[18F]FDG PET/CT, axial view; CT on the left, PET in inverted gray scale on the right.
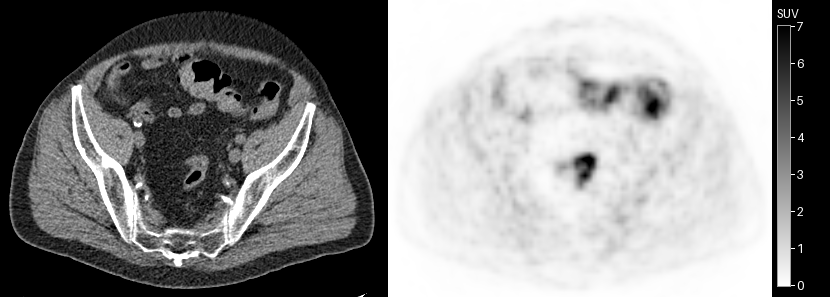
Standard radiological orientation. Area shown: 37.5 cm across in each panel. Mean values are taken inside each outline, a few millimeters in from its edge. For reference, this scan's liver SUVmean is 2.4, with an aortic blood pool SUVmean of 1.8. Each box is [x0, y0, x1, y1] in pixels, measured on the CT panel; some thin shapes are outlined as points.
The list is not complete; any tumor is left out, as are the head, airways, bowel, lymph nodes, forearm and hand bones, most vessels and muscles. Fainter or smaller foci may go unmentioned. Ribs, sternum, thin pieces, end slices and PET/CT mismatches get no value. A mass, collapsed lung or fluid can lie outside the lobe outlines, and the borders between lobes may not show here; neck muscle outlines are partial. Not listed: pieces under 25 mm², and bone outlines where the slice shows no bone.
The slice passes through the pelvis.
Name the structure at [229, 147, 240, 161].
Left iliac vein.
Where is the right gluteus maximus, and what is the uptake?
Outline 34,181 61,207 124,239 136,250 136,260 128,260 46,229 35,217 32,207; mean SUV 0.5.
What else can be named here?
Right gluteus minimus: outline 63,101 67,101 71,140 93,174 93,187 80,177 61,147 55,113; mean SUV 0.6
Sacrum: outline 135,198 140,221 146,230 157,235 166,230 187,230 202,235 214,230 227,216 227,243 214,257 208,257 200,250 194,257 183,258 179,266 160,250 143,250 132,240; mean SUV 0.7
Right iliac vein: [134, 130, 144, 146]
Left gluteus maximus: outline 346,205 350,227 342,235 266,250 231,266 221,261 228,251 269,228 330,215; mean SUV 0.6
Right iliopsoas muscle: [84, 98, 131, 160]; mean SUV 0.8
Left iliac artery: [235, 134, 245, 143]
Right iliac bone: outline 77,85 80,85 80,100 93,137 122,167 130,187 133,220 131,229 124,235 120,234 101,197 94,171 75,144 72,87; mean SUV 1.1
Left gluteus medius: [266, 127, 348, 220]; mean SUV 0.8
Left iliac bone: outline 308,102 314,105 314,110 301,160 274,187 239,238 229,243 231,202 235,201 252,171 268,164 285,149 305,115; mean SUV 1.1
Right gluteus medius: [35, 110, 100, 212]; mean SUV 0.6
Left iliopsoas muscle: [243, 104, 304, 169]; mean SUV 0.7
Right iliac artery: [132, 118, 142, 126]
Left gluteus minimus: outline 317,116 327,122 328,130 316,163 299,183 281,194 274,194 275,187 305,157 311,144 312,121; mean SUV 0.6
There is also increased uptake at [255, 88, 275, 118], [216, 86, 230, 103] and [194, 82, 203, 88] (highest among them: peak above the display maximum of SUV 7), outside the named organs. Uptake is also increased at [186, 154, 207, 183] (peak above the display maximum of SUV 7).